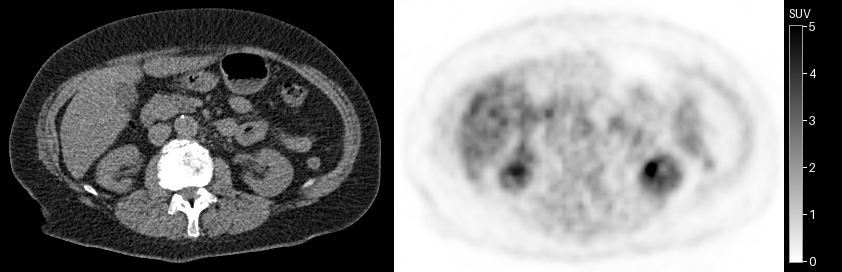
PET/CT with FDG, axial view; CT on the left, PET in inverted gray scale on the right.
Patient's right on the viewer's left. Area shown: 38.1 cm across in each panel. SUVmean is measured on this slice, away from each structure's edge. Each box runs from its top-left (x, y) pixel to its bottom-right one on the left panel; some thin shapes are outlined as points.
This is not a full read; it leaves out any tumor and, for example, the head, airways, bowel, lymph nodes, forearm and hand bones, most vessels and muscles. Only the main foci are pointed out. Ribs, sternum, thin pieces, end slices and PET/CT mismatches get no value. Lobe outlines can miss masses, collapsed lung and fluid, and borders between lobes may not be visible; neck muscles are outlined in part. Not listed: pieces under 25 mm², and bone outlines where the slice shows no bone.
Abdominal level.
Gallbladder, (115, 83) to (137, 106), SUVmean about 2.0. Left kidney, (244, 149) to (292, 196), SUVmean about 2.7. Right kidney (96, 144) to (138, 191): SUVmean about 2.4. Liver outline (207, 55) (214, 58) (212, 62) (198, 68) (165, 76) (152, 76) (143, 71) (134, 83) (116, 83) (115, 99) (128, 110) (128, 122) (117, 133) (114, 142) (92, 161) (83, 176) (72, 176) (62, 157) (59, 132) (67, 106) (90, 73) (127, 63) (142, 67) (146, 61) (158, 57): SUVmean about 2.1. The pancreas is at (150, 93) to (188, 119), SUVmean about 1.9. Stomach, (219, 53) to (269, 92) and (181, 69) to (217, 91), SUVmean about 0.4. Aorta (175, 115) to (197, 137): SUVmean about 2.1. The inferior vena cava is at (149, 123) to (169, 145), SUVmean about 1.7. Left deep back muscles, (201, 198) to (263, 236), SUVmean about 0.9. Right deep back muscles, (121, 206) to (185, 237), SUVmean about 1.1. The left psoas is at (215, 160) to (231, 188), SUVmean about 0.9. Right psoas (146, 160) to (160, 194): SUVmean about 1.0. Vertebrae (parts of two levels), (159, 140) to (212, 189) and (198, 189) to (215, 202) and (169, 195) to (180, 213) and (178, 197) to (208, 236), SUVmean about 1.5. Right rib at (84, 184) to (95, 194). Left rib: (304, 180) to (312, 185).
On PET there is increased uptake at (251, 162) to (263, 179), in or next to the left kidney (peak over SUV 5, where the scale ends). On PET there is increased uptake at (116, 166) to (129, 175), in or next to the right kidney (peak SUV 4.6 in this picture).